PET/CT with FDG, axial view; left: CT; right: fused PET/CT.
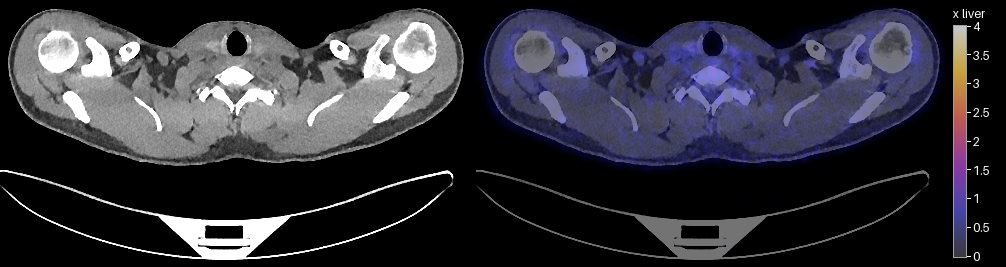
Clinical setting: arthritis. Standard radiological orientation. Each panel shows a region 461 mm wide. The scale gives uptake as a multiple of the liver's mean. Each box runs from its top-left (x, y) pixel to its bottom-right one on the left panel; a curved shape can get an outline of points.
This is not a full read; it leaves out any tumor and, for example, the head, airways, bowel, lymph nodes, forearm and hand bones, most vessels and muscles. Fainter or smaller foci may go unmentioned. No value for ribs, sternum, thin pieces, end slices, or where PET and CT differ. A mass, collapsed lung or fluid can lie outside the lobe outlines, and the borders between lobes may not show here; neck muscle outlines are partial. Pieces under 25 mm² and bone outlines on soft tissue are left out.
Level of the lower cervical spine.
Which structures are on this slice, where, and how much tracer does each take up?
Outlined structures:
Left thyroid lobe: (253, 41) to (263, 57)
Right thyroid lobe: (209, 40) to (220, 54)
Left deep back muscles (part): (240, 104) to (270, 135); mean uptake 0.3 times the liver's
Right deep back muscles (part): (200, 101) to (227, 134); mean uptake 0.3 times the liver's
Left clavicle: (327, 37) to (348, 57)
Right clavicle: (121, 38) to (142, 59); mean uptake 0.2 times the liver's
Left humerus: (393, 21) to (437, 74); mean uptake 0.1 times the liver's
Right humerus: (37, 24) to (79, 76); mean uptake 0.1 times the liver's
Left scapula: (364, 34) to (400, 82) and outline (396, 92) (406, 93) (408, 99) (386, 119) (370, 123) (373, 116) and (310, 90) to (352, 126); mean uptake 0.4 times the liver's
Right scapula: (75, 35) to (111, 80) and (64, 92) to (93, 125) and (134, 98) to (160, 131); mean uptake 0.4 times the liver's
Vertebrae (parts of two levels): (217, 66) to (252, 85) and (200, 87) to (225, 102) and (246, 89) to (274, 105) and (215, 93) to (228, 102) and (243, 95) to (254, 102); mean uptake 0.8 times the liver's
Left rib: (271, 89) to (278, 95)